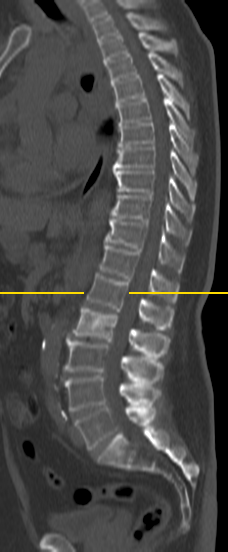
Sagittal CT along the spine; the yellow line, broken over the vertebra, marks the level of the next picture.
The slice is at L1.
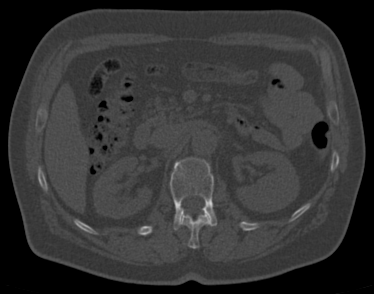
Axial CT, bone window.
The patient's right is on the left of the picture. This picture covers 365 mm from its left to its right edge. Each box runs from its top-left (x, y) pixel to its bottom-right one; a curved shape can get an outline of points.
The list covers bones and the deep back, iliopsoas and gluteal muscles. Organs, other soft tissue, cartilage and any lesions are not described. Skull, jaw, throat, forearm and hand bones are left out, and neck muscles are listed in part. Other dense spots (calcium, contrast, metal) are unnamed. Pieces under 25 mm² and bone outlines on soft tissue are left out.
[{"structure": "part of T12", "location": "(180, 215) to (210, 247)"}, {"structure": "L1", "location": "(169, 158) to (216, 229)"}, {"structure": "left rib 9", "location": "(328, 104) to (338, 121)"}, {"structure": "left rib 10", "location": "(331, 150) to (338, 170)"}, {"structure": "left rib 11", "location": "(290, 204) to (310, 221)"}, {"structure": "left rib 12", "location": "(240, 222) to (258, 229)"}, {"structure": "right rib 9", "location": "(36, 110) to (41, 129)"}, {"structure": "right rib 10", "location": "(37, 165) to (46, 189)"}, {"structure": "right rib 11", "location": "(74, 219) to (96, 233)"}, {"structure": "right rib 12", "location": "(137, 226) to (152, 233)"}, {"structure": "left paraspinal muscles", "location": "(202, 221) to (267, 260)"}, {"structure": "right paraspinal muscles", "location": "(116, 225) to (186, 261)"}, {"structure": "left psoas muscle", "location": "(219, 184) to (226, 196)"}, {"structure": "right psoas muscle", "location": "(161, 190) to (167, 203)"}]